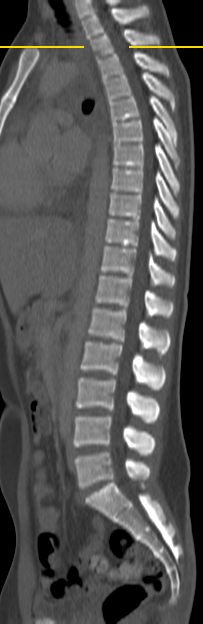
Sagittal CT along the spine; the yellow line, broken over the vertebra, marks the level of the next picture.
The line runs through the body of T2.
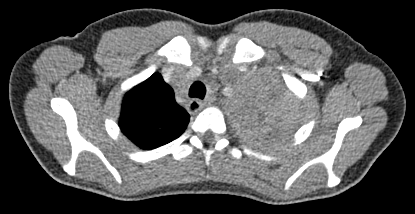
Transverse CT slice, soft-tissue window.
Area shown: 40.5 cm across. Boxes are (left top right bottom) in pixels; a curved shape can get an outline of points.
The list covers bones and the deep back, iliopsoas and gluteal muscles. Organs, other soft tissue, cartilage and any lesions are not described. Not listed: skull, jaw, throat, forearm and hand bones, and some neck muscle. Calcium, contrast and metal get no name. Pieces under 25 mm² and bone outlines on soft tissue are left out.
The T2 vertebra is at (193 107 225 133) and (206 151 212 163) and (215 141 228 148). Part of T3 at (173 144 191 159) and (190 137 200 145) and (232 149 240 156) and (216 140 226 145). Left 1st rib: (284 77 305 96). Left 2nd rib: (295 123 312 143). Left 3rd rib at (245 149 267 158). Right 1st rib at (122 67 154 90). Right 2nd rib: (105 120 118 137). The right 3rd rib is at outline 188,132 189,135 172,152 148,160 132,157 141,152 154,151. Sternum: (219 39 229 52). Left clavicle: (233 38 264 62). Right clavicle: (155 37 191 64). The left scapula is at outline 356,116 360,117 360,124 345,134 333,160 332,171 338,182 329,185 326,167 317,162 307,166 288,184 302,166 331,147 340,122. Right scapula at outline 56,97 65,98 72,105 79,131 87,141 96,143 93,145 118,172 120,183 99,157 87,150 78,154 73,174 65,170 72,150 65,121 51,106. The left deep back muscles are at (213 152 248 179). The right deep back muscles are at (169 152 203 177).